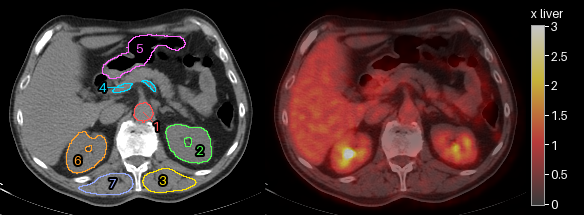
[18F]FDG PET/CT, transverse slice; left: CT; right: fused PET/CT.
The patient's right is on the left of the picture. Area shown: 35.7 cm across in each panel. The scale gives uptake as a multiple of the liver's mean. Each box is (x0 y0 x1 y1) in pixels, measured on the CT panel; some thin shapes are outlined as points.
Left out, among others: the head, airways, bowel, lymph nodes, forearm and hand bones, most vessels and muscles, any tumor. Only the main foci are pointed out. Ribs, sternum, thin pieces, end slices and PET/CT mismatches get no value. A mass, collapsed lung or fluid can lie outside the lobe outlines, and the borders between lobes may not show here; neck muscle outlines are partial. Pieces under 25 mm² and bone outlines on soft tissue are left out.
Abdominal level.
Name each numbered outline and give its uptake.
1: aorta, about 0.8 x liver
2: left kidney, about 1.2 x liver
3: left paraspinal muscles, about 0.4 x liver
4: portal or splenic vein
5: stomach with its contents, about 0.4 x liver
6: right kidney, about 1.7 x liver
7: right paraspinal muscles, about 0.4 x liver
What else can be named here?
Left adrenal: (159 106 173 113)
Gallbladder: (80 89 87 96)
Liver: (23 33 110 164) and (80 36 121 48); mean uptake on this slice 1.1 times the whole liver's mean
Pancreas: outline 135,68 149,68 163,73 172,85 173,95 170,100 184,107 188,115 181,114 170,105 152,79 117,84; about 0.4 x liver
IVC: (100 104 123 124); about 0.8 x liver
Left psoas muscle: (157 149 164 158)
Right psoas muscle: (111 149 117 160)
Vertebra: (117 136 155 158) and outline 125,164 136,168 143,164 146,165 146,169 141,172 139,176 139,190 136,190 136,180 133,173 127,170
Right ribs: (20 75 28 88) and (18 111 21 124) and (34 158 45 167) and (74 177 89 182)
Left ribs: (220 49 227 61) and (229 71 236 82) and (240 104 244 116) and (228 143 236 154) and (195 170 210 175)
Increased uptake in or close to the left kidney lies at (189 146 191 150); up to 2.2 x liver. Increased uptake in or close to the right kidney lies at (77 147 90 164); peak above the display maximum of 3 x liver.